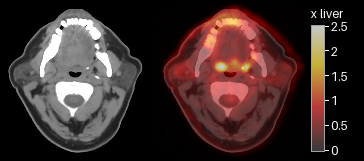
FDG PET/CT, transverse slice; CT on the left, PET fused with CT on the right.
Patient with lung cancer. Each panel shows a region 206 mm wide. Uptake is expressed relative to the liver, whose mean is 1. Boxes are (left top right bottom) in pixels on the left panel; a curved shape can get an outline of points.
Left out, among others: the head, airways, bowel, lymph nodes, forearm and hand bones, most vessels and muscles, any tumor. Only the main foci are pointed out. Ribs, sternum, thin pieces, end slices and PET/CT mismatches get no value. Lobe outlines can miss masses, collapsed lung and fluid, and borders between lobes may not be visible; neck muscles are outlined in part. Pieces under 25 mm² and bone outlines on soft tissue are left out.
Level of the upper cervical spine.
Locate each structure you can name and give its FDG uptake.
Cervical vertebra: (56 82 91 102) and (70 108 74 115); mean uptake 0.8 times the liver's
A focus of increased uptake lies at the level of the upper neck, right of the midline, in front of the spine, at (60 62 72 71); peak above 2.5 times the liver's mean, the top of the scale. A focus of increased uptake lies at the level of the upper neck, left of the midline, in front of the spine, at (86 63 94 70); peak above 2.5 times the liver's mean, the top of the scale. There is a focus of increased uptake at the level of the upper neck, over 4 cm in front of the spine, near the midline (peak uptake 1.6 times the liver's mean), at (71 18 82 24). There is a focus of increased uptake at the level of the upper neck, near the midline, in front of the spine (peak uptake 1.5 times the liver's mean), at (78 60 80 65).